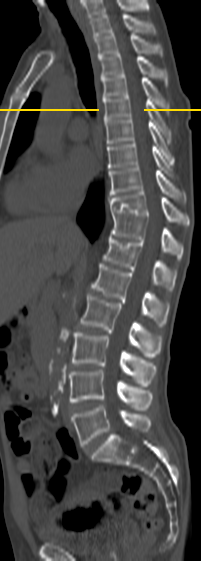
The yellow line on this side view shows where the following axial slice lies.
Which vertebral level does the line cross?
Level: T6.
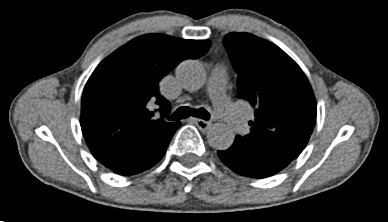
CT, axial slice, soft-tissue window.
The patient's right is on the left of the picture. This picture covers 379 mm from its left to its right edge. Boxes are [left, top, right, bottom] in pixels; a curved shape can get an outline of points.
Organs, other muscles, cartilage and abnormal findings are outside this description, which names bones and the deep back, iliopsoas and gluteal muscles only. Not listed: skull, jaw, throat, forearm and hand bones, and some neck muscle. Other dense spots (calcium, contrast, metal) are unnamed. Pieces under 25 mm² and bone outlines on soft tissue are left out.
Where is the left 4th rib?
At [317, 101, 324, 130].
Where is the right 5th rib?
At [82, 152, 96, 170].
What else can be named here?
Sternum: [182, 26, 210, 38]
Left deep back muscles: [194, 175, 230, 196]
Left 6th rib: [251, 175, 284, 187]
Right 4th rib: [71, 120, 81, 143]
Left 3rd rib: [270, 37, 309, 77]
Right deep back muscles: [153, 175, 182, 196]
Right scapula: outline 41,126 45,126 50,131 66,158 89,178 93,189 64,159 53,143 41,138 36,133 36,129
Right 7th rib: [154, 151, 171, 173]
T6 vertebra: [173, 126, 204, 154] and [170, 163, 221, 179]
Right 6th rib: [102, 174, 129, 185]
Right 3rd rib: [76, 61, 96, 100]
Part of T5: [185, 184, 190, 191]
Left scapula: outline 345,125 353,127 348,138 337,143 320,165 295,188 305,172 321,160
Left 5th rib: [296, 146, 312, 168]